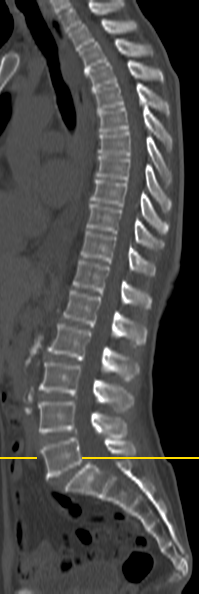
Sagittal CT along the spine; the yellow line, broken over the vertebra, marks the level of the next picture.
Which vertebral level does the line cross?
Level: L5.
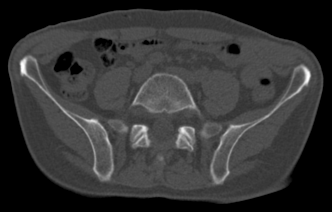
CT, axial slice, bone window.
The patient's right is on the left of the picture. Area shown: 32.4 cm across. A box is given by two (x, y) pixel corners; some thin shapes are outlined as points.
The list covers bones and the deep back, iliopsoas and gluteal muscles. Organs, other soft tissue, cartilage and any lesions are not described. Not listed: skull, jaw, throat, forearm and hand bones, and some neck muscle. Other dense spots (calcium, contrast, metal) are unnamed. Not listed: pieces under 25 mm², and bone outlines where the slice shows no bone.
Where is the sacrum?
At (199, 121)-(221, 137) and (108, 120)-(128, 133) and (131, 125)-(147, 137) and (182, 126)-(194, 137).
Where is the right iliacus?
At (54, 94)-(93, 114).
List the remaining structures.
Right gluteus maximus: (63, 154)-(87, 171)
Left iliacus: (232, 106)-(270, 122)
Right psoas: (94, 68)-(130, 107)
Right deep back muscles: (119, 149)-(156, 185)
L5 vertebra: (132, 74)-(196, 113) and (175, 135)-(191, 150) and (134, 137)-(148, 147)
Right gluteus medius: outline (31, 85) (84, 134) (90, 146) (90, 156) (78, 153) (52, 130) (31, 93)
Left ilium: outline (300, 63) (310, 71) (307, 85) (275, 113) (248, 128) (238, 138) (228, 157) (227, 176) (222, 184) (212, 184) (209, 166) (220, 137) (229, 125) (241, 125) (267, 114) (289, 87) (292, 71)
Left gluteus maximus: (237, 162)-(256, 173)
Left psoas: (200, 71)-(238, 111)
Left gluteus medius: outline (297, 95) (301, 95) (301, 102) (270, 144) (248, 159) (235, 162) (235, 148) (243, 137)
Left deep back muscles: (166, 155)-(205, 188)
Right ilium: outline (28, 54) (36, 58) (44, 84) (62, 105) (82, 117) (96, 118) (107, 132) (113, 152) (110, 181) (100, 181) (92, 170) (94, 152) (83, 129) (63, 113) (33, 80) (20, 73) (18, 63)